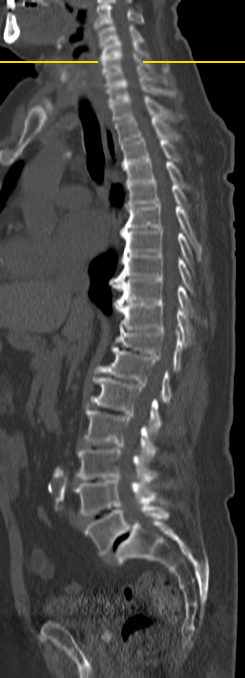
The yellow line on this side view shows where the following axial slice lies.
The slice is at C5.
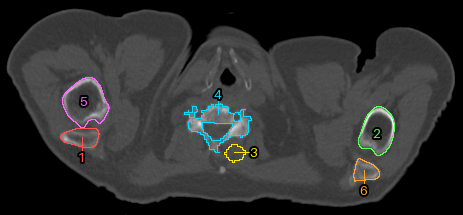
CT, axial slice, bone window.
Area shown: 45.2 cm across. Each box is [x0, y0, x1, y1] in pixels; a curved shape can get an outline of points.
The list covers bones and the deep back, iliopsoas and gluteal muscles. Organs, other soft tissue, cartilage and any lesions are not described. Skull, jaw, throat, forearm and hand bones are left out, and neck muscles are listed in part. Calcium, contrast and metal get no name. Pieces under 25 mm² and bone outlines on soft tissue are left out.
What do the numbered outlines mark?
1: right scapula
2: left humerus
3: left paraspinal muscles (part)
4: C5
5: right humerus
6: left scapula
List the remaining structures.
Left clavicle: [347, 175, 353, 184]